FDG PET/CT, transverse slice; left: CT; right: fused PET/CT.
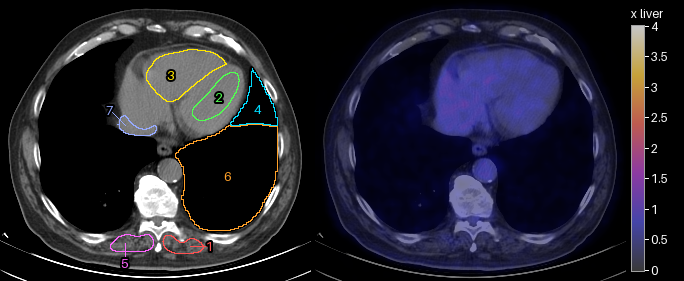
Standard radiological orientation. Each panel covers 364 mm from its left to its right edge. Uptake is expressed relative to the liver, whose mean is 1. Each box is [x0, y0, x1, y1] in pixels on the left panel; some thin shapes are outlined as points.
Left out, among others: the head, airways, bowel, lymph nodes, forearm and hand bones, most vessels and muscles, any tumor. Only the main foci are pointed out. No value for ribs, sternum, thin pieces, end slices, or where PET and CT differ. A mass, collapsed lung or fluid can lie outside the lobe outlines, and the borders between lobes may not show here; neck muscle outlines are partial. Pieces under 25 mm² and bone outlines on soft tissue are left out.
Thoracic level.
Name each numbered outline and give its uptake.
1: left deep back muscles, mean uptake 0.3 times the liver's
2: left ventricle, mean uptake 0.7 times the liver's
3: right ventricle, mean uptake 0.7 times the liver's
4: left upper lobe, mean uptake 0.2 times the liver's
5: right deep back muscles, mean uptake 0.3 times the liver's
6: left lower lobe, mean uptake 0.2 times the liver's
7: inferior vena cava
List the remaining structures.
Right lower lobe: [39, 97, 155, 231]; mean uptake 0.2 times the liver's
Right middle lobe: [42, 40, 129, 108]; mean uptake 0.1 times the liver's
Myocardium: [176, 64, 245, 135]; mean uptake 0.6 times the liver's
Right atrium: [121, 73, 166, 125]; mean uptake 0.9 times the liver's
Aorta: [157, 158, 182, 181]; mean uptake 0.8 times the liver's
Sternum: [154, 26, 160, 30]
Vertebrae (parts of two levels): [137, 181, 177, 216] and [139, 223, 184, 240] and [155, 244, 160, 251]
Right ribs: [68, 51, 78, 59] and [34, 92, 44, 115] and [34, 145, 40, 167] and [42, 196, 64, 224] and [82, 234, 105, 242]
Left ribs: [264, 80, 276, 100] and [278, 134, 282, 156] and [264, 185, 279, 213] and [206, 235, 237, 243]